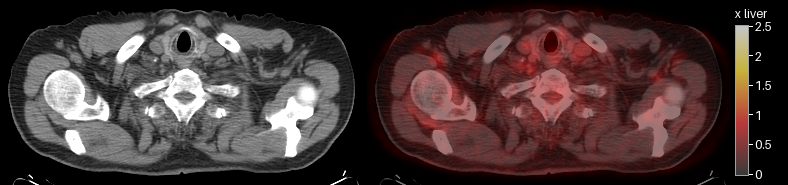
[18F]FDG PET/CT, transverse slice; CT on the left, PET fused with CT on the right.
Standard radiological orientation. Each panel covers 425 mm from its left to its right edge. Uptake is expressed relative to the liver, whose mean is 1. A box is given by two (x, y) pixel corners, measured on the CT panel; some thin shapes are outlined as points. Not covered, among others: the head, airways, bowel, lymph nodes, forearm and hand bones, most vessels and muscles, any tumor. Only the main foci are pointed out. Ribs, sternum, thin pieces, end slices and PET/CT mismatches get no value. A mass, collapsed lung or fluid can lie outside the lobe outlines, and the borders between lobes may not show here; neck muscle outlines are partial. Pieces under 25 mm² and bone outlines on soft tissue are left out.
Level of the thoracic inlet.
[{"structure": "left thyroid lobe", "location": "(197, 41)-(206, 56)"}, {"structure": "right thyroid lobe", "location": "(162, 37)-(169, 54)"}, {"structure": "left deep back muscles", "location": "(189, 110)-(215, 142)", "uptake": "mean uptake 0.3 times the liver's"}, {"structure": "right deep back muscles", "location": "(154, 110)-(177, 141)", "uptake": "mean uptake 0.4 times the liver's"}, {"structure": "left clavicle", "location": "(218, 34)-(239, 52)"}, {"structure": "right clavicle", "location": "(117, 36)-(141, 63)"}, {"structure": "left humerus", "location": "(292, 84)-(317, 106)"}, {"structure": "right humerus", "location": "(44, 70)-(84, 114)", "uptake": "mean uptake 0.3 times the liver's"}, {"structure": "left scapula", "location": "(267, 97)-(313, 155)", "uptake": "mean uptake 0.4 times the liver's"}, {"structure": "right scapula", "location": "(63, 97)-(108, 121) and (65, 130)-(84, 152)", "uptake": "mean uptake 0.4 times the liver's"}, {"structure": "vertebrae (parts of three levels)", "location": "(175, 69)-(198, 79) and (158, 78)-(209, 123) and (150, 105)-(162, 116) and (208, 108)-(220, 116)", "uptake": "mean uptake 0.6 times the liver's"}, {"structure": "right rib", "location": "(134, 78)-(169, 97)"}, {"structure": "left rib", "location": "(205, 85)-(238, 97)"}]